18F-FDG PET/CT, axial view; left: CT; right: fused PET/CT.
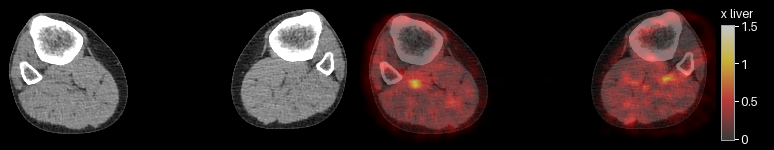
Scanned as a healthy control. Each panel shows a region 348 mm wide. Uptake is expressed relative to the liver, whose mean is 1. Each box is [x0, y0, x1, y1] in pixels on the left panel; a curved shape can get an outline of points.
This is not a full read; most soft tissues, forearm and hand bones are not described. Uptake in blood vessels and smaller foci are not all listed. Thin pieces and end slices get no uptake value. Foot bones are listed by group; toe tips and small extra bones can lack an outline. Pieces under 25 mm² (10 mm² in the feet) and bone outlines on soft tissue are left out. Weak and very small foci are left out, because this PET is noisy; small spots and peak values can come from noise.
Lower legs.
Left fibula [317, 52, 334, 74]: mean uptake 0.3 times the liver's. Right fibula [20, 61, 41, 84]: mean uptake 0.3 times the liver's. Left tibia, [269, 12, 321, 61], mean uptake 0.2 times the liver's. Right tibia [30, 15, 82, 65]: mean uptake 0.1 times the liver's.